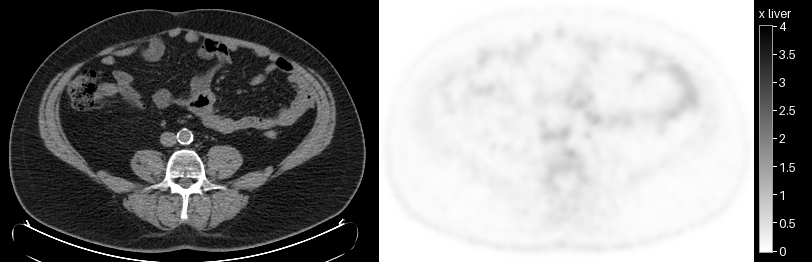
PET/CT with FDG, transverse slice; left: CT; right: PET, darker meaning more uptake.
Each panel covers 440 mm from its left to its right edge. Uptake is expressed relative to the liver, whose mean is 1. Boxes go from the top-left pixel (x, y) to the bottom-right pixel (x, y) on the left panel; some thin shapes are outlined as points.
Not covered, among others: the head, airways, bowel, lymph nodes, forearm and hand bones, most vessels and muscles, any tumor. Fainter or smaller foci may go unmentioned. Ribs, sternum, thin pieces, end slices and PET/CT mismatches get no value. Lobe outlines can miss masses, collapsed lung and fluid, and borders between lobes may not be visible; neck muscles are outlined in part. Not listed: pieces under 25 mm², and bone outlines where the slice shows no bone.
Abdomen.
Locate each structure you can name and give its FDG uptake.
On this slice:
Aorta: (176, 128) to (192, 143)
Inferior vena cava: (160, 132) to (175, 145)
Left deep back muscles: (190, 189) to (242, 227); mean uptake 0.3 times the liver's
Right deep back muscles: (126, 192) to (180, 227); mean uptake 0.2 times the liver's
Left psoas: (208, 146) to (239, 178); mean uptake 0.2 times the liver's
Right psoas: (134, 150) to (163, 180); mean uptake 0.2 times the liver's
Vertebra: outline (181, 150) (194, 152) (201, 161) (205, 178) (211, 184) (222, 187) (201, 193) (191, 192) (187, 196) (185, 218) (181, 217) (183, 197) (179, 192) (173, 192) (169, 186) (164, 190) (148, 188) (164, 180) (170, 158); mean uptake 0.7 times the liver's